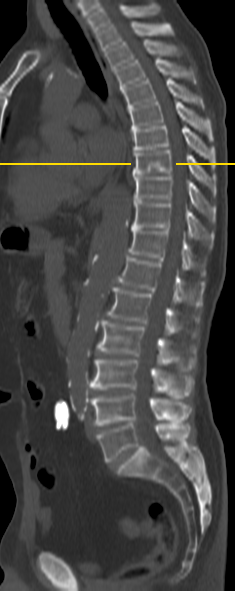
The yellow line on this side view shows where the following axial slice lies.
The line crosses the T8 vertebral body.
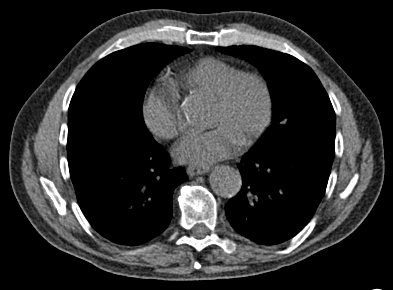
Transverse CT slice, soft-tissue window.
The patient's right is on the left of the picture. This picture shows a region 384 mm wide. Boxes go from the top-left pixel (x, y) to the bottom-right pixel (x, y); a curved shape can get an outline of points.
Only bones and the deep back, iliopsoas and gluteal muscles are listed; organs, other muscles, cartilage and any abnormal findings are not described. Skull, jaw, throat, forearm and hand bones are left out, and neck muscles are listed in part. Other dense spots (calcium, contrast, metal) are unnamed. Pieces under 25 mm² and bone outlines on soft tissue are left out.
[{"structure": "part of T7", "location": "(194, 263) to (199, 268)"}, {"structure": "T8", "location": "(179, 186) to (216, 229) and (176, 233) to (235, 252)"}, {"structure": "left rib 4", "location": "(282, 44) to (307, 63)"}, {"structure": "left rib 5", "location": "(329, 93) to (339, 114)"}, {"structure": "left rib 6", "location": "(336, 133) to (342, 155)"}, {"structure": "left rib 7", "location": "(326, 173) to (335, 197)"}, {"structure": "left rib 8", "location": "(277, 221) to (313, 252)"}, {"structure": "right rib 4", "location": "(99, 39) to (122, 58)"}, {"structure": "right rib 5", "location": "(63, 86) to (73, 111)"}, {"structure": "right rib 6", "location": "(60, 124) to (67, 145)"}, {"structure": "right rib 7", "location": "(60, 158) to (68, 180)"}, {"structure": "right rib 8", "location": "(72, 203) to (93, 237)"}, {"structure": "sternum", "location": "(185, 30) to (218, 44)"}, {"structure": "left scapula", "location": "(340, 175) to (357, 198)"}, {"structure": "right scapula", "location": "(41, 178) to (65, 214)"}, {"structure": "left paraspinal muscles", "location": "(205, 249) to (247, 265)"}, {"structure": "right paraspinal muscles", "location": "(151, 247) to (193, 266)"}]